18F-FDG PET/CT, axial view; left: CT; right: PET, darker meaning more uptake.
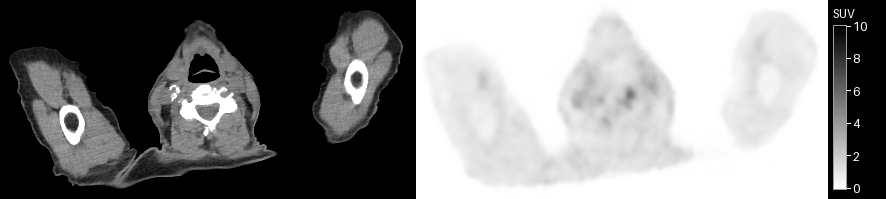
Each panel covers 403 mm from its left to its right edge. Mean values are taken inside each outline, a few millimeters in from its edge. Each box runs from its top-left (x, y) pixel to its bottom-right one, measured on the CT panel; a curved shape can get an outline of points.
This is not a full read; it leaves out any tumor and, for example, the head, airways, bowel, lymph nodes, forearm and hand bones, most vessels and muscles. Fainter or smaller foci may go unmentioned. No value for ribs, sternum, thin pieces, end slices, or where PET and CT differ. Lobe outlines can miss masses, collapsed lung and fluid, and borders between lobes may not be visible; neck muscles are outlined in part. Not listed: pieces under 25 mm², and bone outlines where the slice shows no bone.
Level of the middle cervical spine.
Left humerus, (345, 59) to (367, 103), SUVmean about 0.5. The right humerus is at (60, 104) to (83, 144), SUVmean about 0.7. The cervical vertebrae (parts of two levels) are at (196, 86) to (210, 94) and outline (222, 88) (225, 90) (219, 96) (231, 95) (235, 106) (231, 111) (224, 111) (211, 129) (195, 117) (181, 114) (182, 102) (191, 104) (193, 93) (205, 98) (214, 89).